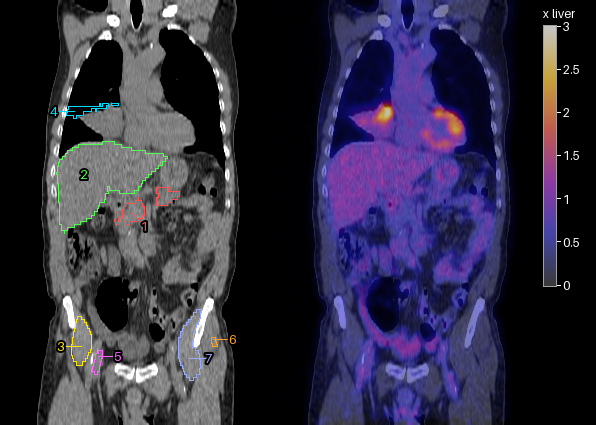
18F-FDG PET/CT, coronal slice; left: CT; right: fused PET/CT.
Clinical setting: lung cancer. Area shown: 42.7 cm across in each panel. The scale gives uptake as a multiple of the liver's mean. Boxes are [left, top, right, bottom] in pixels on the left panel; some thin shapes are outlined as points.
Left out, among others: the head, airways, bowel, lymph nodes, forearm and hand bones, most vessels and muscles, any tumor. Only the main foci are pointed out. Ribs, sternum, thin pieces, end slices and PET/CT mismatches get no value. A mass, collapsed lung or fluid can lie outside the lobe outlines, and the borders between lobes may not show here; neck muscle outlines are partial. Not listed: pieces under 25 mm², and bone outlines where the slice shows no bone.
The plane lies in the middle of the trunk.
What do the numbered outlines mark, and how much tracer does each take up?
1: pancreas, mean uptake 0.7 times the liver's
2: liver, mean uptake on this slice 1.0 times the whole liver's mean
3: right iliopsoas, mean uptake 0.3 times the liver's
4: right middle lobe
5: right external iliac or femoral vein
6: left gluteus medius
7: left iliopsoas, mean uptake 0.3 times the liver's
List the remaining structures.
Urinary bladder: [133, 359, 142, 365]
Left lower lobe: outline 189,147 222,147 224,153 223,165 220,165 218,156 215,155 214,152 209,152 208,149 194,149 193,152 189,152
Right lower lobe: [59, 116, 101, 155]; mean uptake 0.3 times the liver's
Left upper lobe: [159, 28, 221, 146]; mean uptake 0.2 times the liver's
Right upper lobe: [68, 41, 121, 105]; mean uptake 0.3 times the liver's
Stomach: [159, 156, 188, 190]; mean uptake 0.9 times the liver's
Left thyroid lobe: [142, 9, 149, 24]
Right thyroid lobe: [125, 9, 131, 24]
Myocardium: outline 160,112 183,112 183,115 190,119 195,131 195,140 191,146 187,146 186,149 179,149 178,152 170,152 169,149 159,149 153,143 150,136 150,128 151,131 155,131 159,140 163,141 164,144 168,144 169,147 181,147 182,144 188,143 191,136 190,128 186,121 183,121 182,118 161,118; peak uptake 2.2 times the liver's mean
Right atrium: [122, 112, 149, 146]; mean uptake 0.8 times the liver's
Left ventricle: [149, 116, 190, 146]; mean uptake 1.2 times the liver's
Right ventricle: [147, 137, 155, 146]
Aorta: [125, 47, 165, 121] and [126, 228, 144, 265]; mean uptake 0.8 times the liver's
Left external iliac or femoral artery: [169, 341, 176, 349]
Right external iliac or femoral artery: outline 95,341 100,341 100,346 91,359 91,374 87,374 85,366
Left external iliac or femoral vein: [167, 347, 177, 377]
Portal and splenic vein: outline 108,187 109,191 118,191 119,194 127,194 128,197 135,197 134,202 125,202 124,199 120,199 119,196 116,196 115,193 109,193
Pulmonary artery: [145, 78, 162, 102]; mean uptake 0.7 times the liver's
Left gluteus minimus: [204, 316, 212, 346]
Left ilium: outline 206,300 212,300 212,308 207,312 199,343 194,346 197,325
Left pubic bone: [136, 366, 157, 383]; mean uptake 0.6 times the liver's
Right ilium: [63, 297, 73, 327]
Right pubic bone: [114, 366, 133, 380]; mean uptake 0.6 times the liver's
Left clavicle: [163, 6, 176, 18]
Right clavicle: [108, 16, 118, 27]
Right ribs: [101, 31, 107, 36] and [87, 50, 90, 58] and [75, 69, 78, 77] and [67, 87, 71, 96] and [62, 106, 65, 118] and [58, 125, 61, 136] and [54, 144, 58, 155] and [51, 166, 54, 177] and [51, 184, 55, 196]
Left ribs: [168, 25, 178, 30] and [189, 37, 194, 43] and [204, 53, 210, 61] and [213, 69, 218, 77] and [218, 84, 221, 93] and [219, 100, 223, 111] and [220, 122, 224, 133] and [224, 144, 229, 155] and [225, 169, 229, 180] and [226, 200, 229, 205]
Focal uptake in the chest, right of the midline, next to the right upper lobe, at [100, 103, 119, 124]: peak uptake 2.9 times the liver's mean. There is a focus of increased uptake in the chest, right of the midline (peak uptake 1.4 times the liver's mean), at [90, 119, 94, 124].